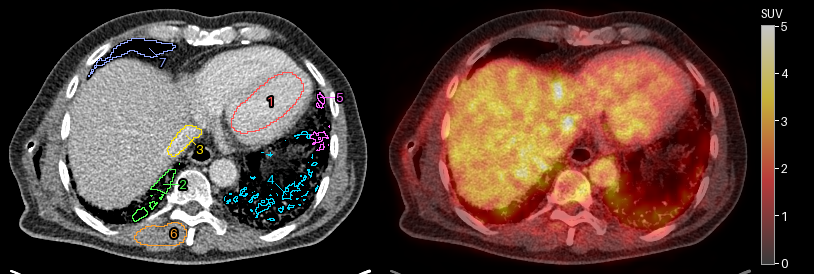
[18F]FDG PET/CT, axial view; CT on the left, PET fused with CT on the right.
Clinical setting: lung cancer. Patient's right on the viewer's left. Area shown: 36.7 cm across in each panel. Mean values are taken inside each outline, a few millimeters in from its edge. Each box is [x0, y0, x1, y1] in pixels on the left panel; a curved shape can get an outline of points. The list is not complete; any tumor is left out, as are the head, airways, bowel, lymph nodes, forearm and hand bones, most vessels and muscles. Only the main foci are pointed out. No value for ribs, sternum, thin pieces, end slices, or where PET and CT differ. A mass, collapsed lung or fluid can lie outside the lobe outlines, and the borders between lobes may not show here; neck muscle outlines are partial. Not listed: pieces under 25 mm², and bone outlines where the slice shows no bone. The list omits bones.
Lower chest and upper abdomen.
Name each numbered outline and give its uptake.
1: left ventricle, SUVmean 2.4
2: right lower lobe
3: inferior vena cava, SUVmean 2.8
4: left lower lobe
5: left upper lobe
6: right deep back muscles, SUVmean 1.2
7: right middle lobe
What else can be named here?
Liver: [68, 58, 186, 208]; SUVmean 3.0
Myocardium: outline 290,62 309,77 312,85 306,107 283,133 270,141 253,145 240,142 224,121 220,105 251,75; SUVmean 2.0
Right ventricle: [190, 46, 289, 107]; SUVmean 2.1
Aorta: [210, 158, 238, 187]; SUVmean 2.7
Left deep back muscles: [196, 226, 250, 250]; SUVmean 1.1